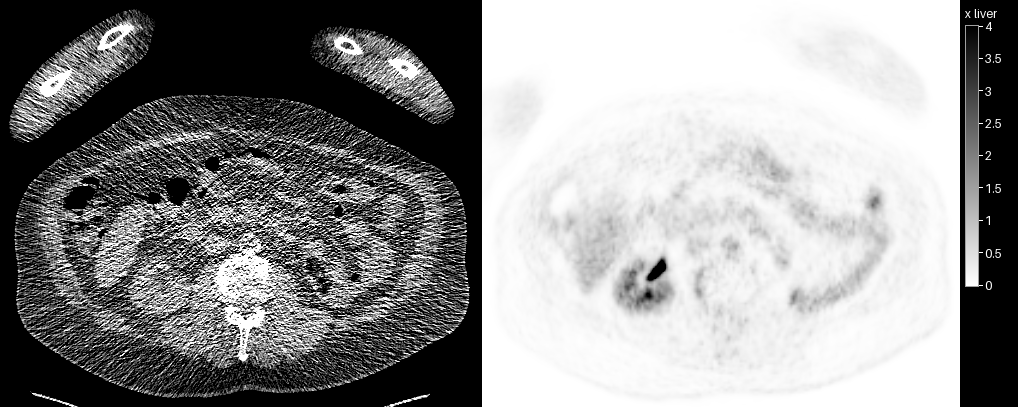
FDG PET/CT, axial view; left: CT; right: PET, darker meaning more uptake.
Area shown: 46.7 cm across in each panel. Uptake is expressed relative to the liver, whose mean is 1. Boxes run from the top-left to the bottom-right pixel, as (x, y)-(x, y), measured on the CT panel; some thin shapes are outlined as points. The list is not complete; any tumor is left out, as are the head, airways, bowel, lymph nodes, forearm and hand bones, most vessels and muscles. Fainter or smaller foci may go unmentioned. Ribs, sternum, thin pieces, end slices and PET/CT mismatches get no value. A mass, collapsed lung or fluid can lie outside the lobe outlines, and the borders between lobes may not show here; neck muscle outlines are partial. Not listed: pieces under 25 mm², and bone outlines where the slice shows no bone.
Abdomen.
[{"structure": "left kidney", "location": "(326, 265)-(345, 305)"}, {"structure": "right kidney", "location": "(128, 257)-(189, 315)", "uptake": "about 1.7 x liver"}, {"structure": "liver", "location": "(93, 202)-(147, 289)", "uptake": "mean uptake on this slice 0.9 times the whole liver's mean"}, {"structure": "pancreas", "location": "(205, 205)-(235, 224)", "uptake": "about 0.6 x liver"}, {"structure": "aorta", "location": "(237, 233)-(259, 255)", "uptake": "about 0.9 x liver"}, {"structure": "IVC", "location": "(204, 236)-(226, 255)", "uptake": "about 0.7 x liver"}, {"structure": "left paraspinal muscles", "location": "(251, 318)-(320, 363)", "uptake": "about 0.2 x liver"}, {"structure": "right paraspinal muscles", "location": "(172, 321)-(237, 363)", "uptake": "about 0.2 x liver"}, {"structure": "left psoas muscle", "location": "(274, 269)-(296, 310)", "uptake": "about 0.2 x liver"}, {"structure": "right psoas muscle", "location": "(192, 269)-(214, 310)", "uptake": "about 0.2 x liver"}, {"structure": "vertebrae (parts of two levels)", "location": "(219, 256)-(266, 291) and (226, 307)-(235, 316) and (257, 308)-(263, 318) and outline (233, 314) (239, 314) (244, 319) (256, 314) (259, 319) (258, 324) (253, 325) (246, 336) (244, 360) (238, 355) (240, 329) (230, 320)", "uptake": "about 0.4 x liver"}]
On PET there is increased uptake at (142, 270)-(154, 291), (154, 288)-(181, 305) and (164, 258)-(184, 281), in or next to the right kidney (highest among them: peak above the display maximum of 4 x liver).